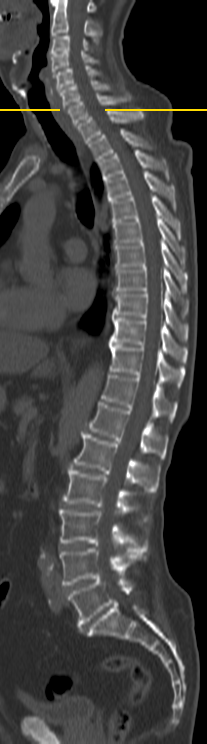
Sagittal CT along the spine; the yellow line, broken over the vertebra, marks the level of the next picture.
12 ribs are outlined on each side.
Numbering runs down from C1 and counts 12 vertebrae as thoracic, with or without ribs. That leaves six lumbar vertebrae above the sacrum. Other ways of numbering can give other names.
The line crosses the C7 vertebral body.
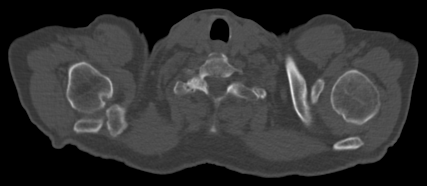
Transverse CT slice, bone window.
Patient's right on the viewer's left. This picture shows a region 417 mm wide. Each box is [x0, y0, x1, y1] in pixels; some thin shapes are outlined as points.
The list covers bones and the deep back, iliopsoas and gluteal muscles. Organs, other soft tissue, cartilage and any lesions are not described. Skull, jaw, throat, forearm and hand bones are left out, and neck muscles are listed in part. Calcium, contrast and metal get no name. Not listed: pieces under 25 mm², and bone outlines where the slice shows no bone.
Structures:
- C7 vertebra: [184, 57, 236, 93]
- Part of T1: [227, 82, 258, 99] and [173, 82, 189, 93]
- Left 1st rib: [253, 87, 265, 98]
- Left clavicle: [285, 55, 315, 125]
- Right clavicle: [106, 105, 126, 135]
- Left humerus: [330, 70, 380, 125]
- Right humerus: [66, 61, 112, 115]
- Left scapula: outline 318,80 323,82 323,87 317,97 315,108 323,114 334,111 338,116 336,121 324,119 309,105 307,91 and [334, 136, 362, 150]
- Right scapula: [74, 109, 106, 132]
- Left deep back muscles (part): [221, 100, 248, 130]
- Right deep back muscles (part): [178, 96, 205, 124]